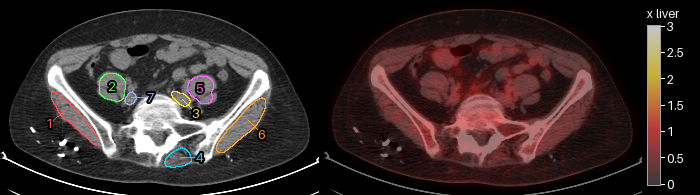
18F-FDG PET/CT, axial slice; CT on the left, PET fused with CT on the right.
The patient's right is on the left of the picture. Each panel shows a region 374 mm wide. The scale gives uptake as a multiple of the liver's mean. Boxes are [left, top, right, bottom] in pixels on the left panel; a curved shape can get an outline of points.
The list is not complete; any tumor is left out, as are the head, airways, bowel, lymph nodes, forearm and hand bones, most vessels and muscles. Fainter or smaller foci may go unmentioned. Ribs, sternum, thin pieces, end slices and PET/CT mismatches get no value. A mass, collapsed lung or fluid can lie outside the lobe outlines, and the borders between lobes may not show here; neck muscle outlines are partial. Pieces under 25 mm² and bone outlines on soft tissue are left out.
Lower abdomen, at the iliac crests.
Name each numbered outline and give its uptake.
1: right gluteus medius, mean uptake 0.5 times the liver's
2: right psoas, mean uptake 0.5 times the liver's
3: left iliac vein
4: left deep back muscles, mean uptake 0.5 times the liver's
5: left psoas, mean uptake 0.4 times the liver's
6: left gluteus medius, mean uptake 0.5 times the liver's
7: right iliac vein
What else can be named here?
Left iliac artery: [183, 84, 187, 91]
Right iliac artery: [128, 83, 135, 91]
Right deep back muscles: [120, 144, 151, 166]; mean uptake 0.3 times the liver's
Left ilium: outline 258,70 266,75 268,87 223,130 213,146 211,156 203,162 195,153 206,138 207,127 226,117 235,108 248,91; mean uptake 0.6 times the liver's
Right ilium: outline 53,66 60,69 64,81 78,99 109,125 110,137 115,146 114,152 109,156 104,152 100,139 87,118 50,85 48,72; mean uptake 0.7 times the liver's
Sacrum: [114, 106, 206, 158]; mean uptake 0.8 times the liver's
Vertebra: [138, 95, 175, 108]